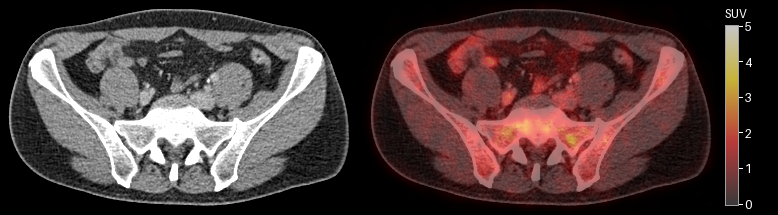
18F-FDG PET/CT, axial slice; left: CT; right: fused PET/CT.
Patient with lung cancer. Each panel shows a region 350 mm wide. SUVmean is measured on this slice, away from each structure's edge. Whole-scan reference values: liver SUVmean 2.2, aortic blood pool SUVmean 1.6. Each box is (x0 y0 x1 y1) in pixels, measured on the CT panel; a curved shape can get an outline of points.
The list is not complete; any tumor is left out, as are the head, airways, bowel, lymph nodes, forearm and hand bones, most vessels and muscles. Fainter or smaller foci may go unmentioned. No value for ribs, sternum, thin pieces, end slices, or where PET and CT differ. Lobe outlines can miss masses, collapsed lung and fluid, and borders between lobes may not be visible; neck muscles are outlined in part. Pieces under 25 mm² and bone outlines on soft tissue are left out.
The slice passes through the pelvis.
The left iliac artery is at (209 73 216 81). The right iliac artery is at (140 90 150 94). Left iliac vein, (191 92 215 109), SUVmean 1.3, below the liver. The right iliac vein is at (139 94 150 104). The left deep back muscles are at (180 165 210 192), SUVmean 0.6. The right deep back muscles are at (136 164 167 191), SUVmean 0.6. Left gluteus maximus (239 158 284 186): SUVmean 0.5. Right gluteus maximus, (68 156 107 181), SUVmean 0.6. The left gluteus medius is at (245 76 324 164), SUVmean 0.6. The right gluteus medius is at outline 32,84 45,88 90,128 107,153 104,163 74,151 49,132 32,98, SUVmean 0.7. Left psoas, (213 64 250 106), SUVmean 0.6. Left iliacus outline 290,62 293,62 293,72 284,94 256,114 242,117 240,108 252,101 257,93 273,87: SUVmean 0.6. Right iliopsoas (62 67 138 117): SUVmean 0.7. The left ilium is at outline 302,45 312,47 321,55 315,75 256,130 236,165 235,180 216,191 211,167 233,138 237,119 245,122 256,118 285,94, SUVmean 1.5. The right ilium is at outline 43,48 50,48 53,53 56,69 68,94 88,112 112,125 132,155 136,172 128,186 123,186 114,177 111,159 96,130 67,101 32,75 29,62, SUVmean 1.5. Sacrum, (114 105 235 164) and (169 164 176 178), SUVmean 1.9.